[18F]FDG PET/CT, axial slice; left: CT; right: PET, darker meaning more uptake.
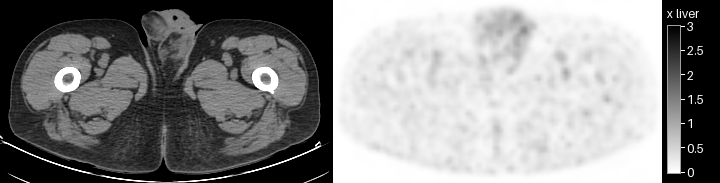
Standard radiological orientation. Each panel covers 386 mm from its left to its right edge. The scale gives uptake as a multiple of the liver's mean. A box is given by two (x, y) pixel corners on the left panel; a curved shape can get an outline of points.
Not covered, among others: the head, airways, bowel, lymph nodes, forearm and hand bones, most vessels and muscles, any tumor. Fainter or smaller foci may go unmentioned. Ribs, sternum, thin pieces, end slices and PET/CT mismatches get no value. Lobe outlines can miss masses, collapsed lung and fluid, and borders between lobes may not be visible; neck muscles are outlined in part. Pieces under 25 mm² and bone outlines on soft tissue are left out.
Upper thighs.
Anatomy and uptake:
- Left gluteus maximus: (228, 107)-(283, 152); mean uptake 0.3 times the liver's
- Right gluteus maximus: (50, 114)-(92, 144); mean uptake 0.2 times the liver's
- Left femur: (252, 67)-(278, 92); mean uptake 0.4 times the liver's
- Right femur: (54, 67)-(80, 92); mean uptake 0.3 times the liver's